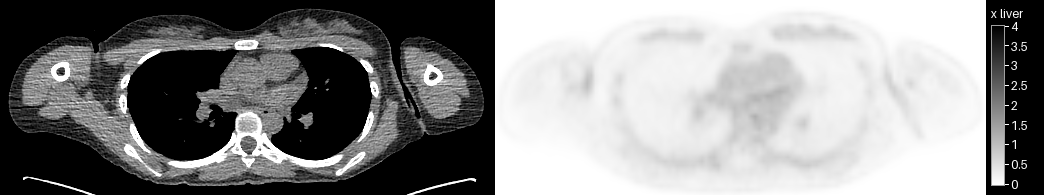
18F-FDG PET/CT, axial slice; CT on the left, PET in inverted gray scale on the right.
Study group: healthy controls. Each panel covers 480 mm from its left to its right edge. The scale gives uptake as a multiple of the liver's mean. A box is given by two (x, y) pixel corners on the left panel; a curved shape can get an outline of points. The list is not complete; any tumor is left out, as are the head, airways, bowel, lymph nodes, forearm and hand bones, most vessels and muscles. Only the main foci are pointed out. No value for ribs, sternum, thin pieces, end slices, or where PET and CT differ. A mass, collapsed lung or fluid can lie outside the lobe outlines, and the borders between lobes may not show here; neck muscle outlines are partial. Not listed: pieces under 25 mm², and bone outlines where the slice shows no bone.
Chest.
The left lower lobe is at (272, 101)-(369, 160), mean uptake 0.3 times the liver's. Right lower lobe, (129, 107)-(235, 160), mean uptake 0.3 times the liver's. Right middle lobe, (127, 73)-(206, 112), mean uptake 0.3 times the liver's. Left upper lobe (293, 48)-(371, 114): mean uptake 0.2 times the liver's. Right upper lobe (127, 50)-(234, 89): mean uptake 0.2 times the liver's. Left atrium at (257, 94)-(277, 101). Aorta, (232, 59)-(262, 89) and (263, 113)-(283, 133), mean uptake 0.8 times the liver's. Main pulmonary artery (262, 54)-(294, 79): mean uptake 0.8 times the liver's. The left deep back muscles are at (254, 159)-(287, 175), mean uptake 0.4 times the liver's. Right deep back muscles, (214, 157)-(244, 173), mean uptake 0.5 times the liver's. Left humerus, (424, 65)-(442, 85), mean uptake 0.2 times the liver's. The right humerus is at (51, 61)-(69, 81), mean uptake 0.2 times the liver's. Left scapula at (336, 152)-(364, 174). Right scapula at (124, 144)-(159, 175). The sternum is at (235, 40)-(257, 49). Vertebrae (parts of two levels): outline (258, 125) (261, 125) (259, 133) (262, 145) (281, 157) (281, 161) (272, 161) (264, 155) (252, 155) (257, 140) (250, 135) (242, 136) (239, 140) (245, 156) (231, 153) (222, 161) (217, 161) (218, 157) (234, 147) (237, 134) (256, 131) and (243, 159)-(253, 165). Right ribs: (140, 51)-(159, 62) and (121, 74)-(130, 87) and (120, 94)-(125, 112) and (129, 123)-(148, 152) and outline (233, 134) (234, 143) (216, 161) (193, 167) (168, 164) (168, 162) (193, 162) (209, 157) (222, 149). Left ribs: (320, 43)-(341, 50) and (360, 60)-(371, 72) and (371, 82)-(378, 95) and (359, 111)-(373, 141) and outline (264, 136) (278, 150) (295, 159) (325, 160) (339, 154) (342, 156) (338, 161) (328, 165) (300, 164) (282, 159) (271, 151) (263, 142).